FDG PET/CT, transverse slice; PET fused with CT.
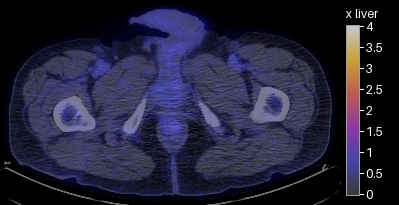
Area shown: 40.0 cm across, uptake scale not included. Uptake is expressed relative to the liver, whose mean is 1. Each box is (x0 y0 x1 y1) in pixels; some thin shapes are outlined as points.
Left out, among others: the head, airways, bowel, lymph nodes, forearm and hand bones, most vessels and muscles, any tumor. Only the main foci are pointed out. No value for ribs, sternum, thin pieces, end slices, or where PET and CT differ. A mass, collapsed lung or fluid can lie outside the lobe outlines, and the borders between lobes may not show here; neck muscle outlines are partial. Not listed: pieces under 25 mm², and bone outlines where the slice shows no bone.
Pelvic level.
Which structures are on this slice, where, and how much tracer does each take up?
Outlined structures:
Left gluteus maximus: (198 131 296 176); mean uptake 0.2 times the liver's
Right gluteus maximus: (49 142 151 178); mean uptake 0.2 times the liver's
Left ischium: (198 102 219 127)
Right inferior pubic (ischiopubic) ramus and ischium: (123 99 145 133)
Left femur: (250 87 289 122); mean uptake 0.4 times the liver's
Right femur: (53 96 94 131); mean uptake 0.4 times the liver's